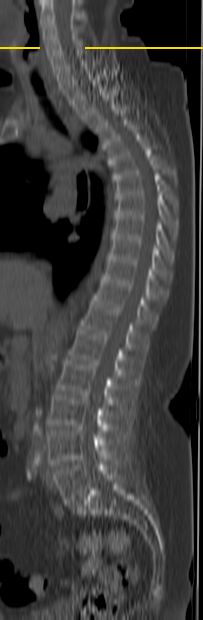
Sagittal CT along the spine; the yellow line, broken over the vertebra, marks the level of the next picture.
The line runs through the body of C4.
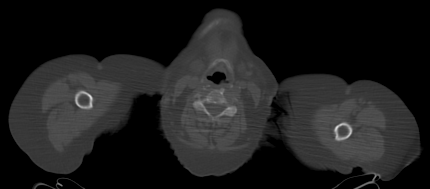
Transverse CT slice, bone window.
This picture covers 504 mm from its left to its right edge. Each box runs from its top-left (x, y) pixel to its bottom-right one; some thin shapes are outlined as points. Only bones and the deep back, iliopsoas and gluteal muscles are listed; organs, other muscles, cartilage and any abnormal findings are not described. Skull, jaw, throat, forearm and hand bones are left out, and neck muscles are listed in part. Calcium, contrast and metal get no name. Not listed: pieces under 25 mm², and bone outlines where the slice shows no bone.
C4 vertebra at outline (210, 92) (221, 93) (227, 101) (236, 99) (230, 105) (225, 105) (223, 102) (204, 101) (202, 104) (205, 110) (212, 117) (217, 116) (217, 120) (211, 120) (205, 111) (193, 105) (198, 99) (196, 94) (206, 95) and (222, 109) to (235, 115). Part of C5: (225, 107) to (235, 109). Left humerus at (334, 122) to (352, 140). Right humerus: (74, 90) to (92, 109).